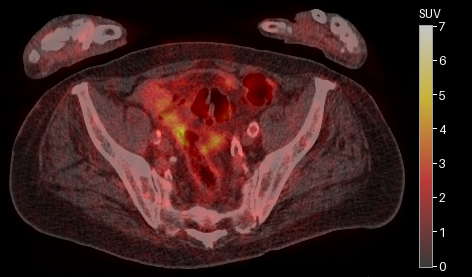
PET/CT with FDG, axial view; PET fused with CT.
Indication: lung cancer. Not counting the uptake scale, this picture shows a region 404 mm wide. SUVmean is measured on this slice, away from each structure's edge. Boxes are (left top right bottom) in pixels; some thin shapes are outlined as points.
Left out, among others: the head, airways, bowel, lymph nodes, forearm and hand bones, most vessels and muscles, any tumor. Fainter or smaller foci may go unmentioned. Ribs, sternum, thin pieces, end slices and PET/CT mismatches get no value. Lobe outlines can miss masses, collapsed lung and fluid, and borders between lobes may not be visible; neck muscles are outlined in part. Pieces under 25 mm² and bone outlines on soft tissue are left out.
Pelvis.
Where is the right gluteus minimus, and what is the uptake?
Outline 70,101 77,106 81,124 108,163 108,171 92,162 73,137 64,113; mean SUV 0.8.
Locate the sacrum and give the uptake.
Outline 153,172 171,185 168,199 173,209 188,211 197,206 218,214 235,211 243,205 244,185 255,172 257,176 252,191 254,227 241,233 236,230 232,217 223,217 217,228 226,233 213,241 211,247 187,233 186,229 199,227 189,217 174,234 167,233 164,225 158,224 158,189; mean SUV 1.2.
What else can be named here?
Left gluteus minimus: outline 329,92 337,95 343,105 334,139 323,153 301,165 304,155 320,140 324,100; mean SUV 0.8
Right external iliac vein: (158 138 169 150)
Right gluteus medius: outline 58,114 65,121 69,140 78,156 99,174 122,185 125,197 118,199 89,187 67,187 50,177 49,129; mean SUV 0.6
Right iliopsoas muscle: (93 94 149 151); mean SUV 0.9
Left iliac artery: (247 121 258 136)
Left gluteus medius: outline 344,109 351,112 359,132 362,167 339,181 290,194 290,186 296,178 340,139; mean SUV 0.6
Right iliac bone: outline 81,83 86,83 92,107 109,136 127,151 142,157 148,165 157,194 154,224 147,222 116,169 90,137 78,95 72,91; mean SUV 1.1
Right iliac artery: (150 131 160 144)
Left gluteus maximus: outline 335,188 348,188 351,193 339,204 298,217 271,233 263,233 295,203; mean SUV 0.5
Left iliac bone: outline 316,78 334,85 323,100 319,133 289,172 265,219 259,222 255,208 259,166 267,155 285,146 303,127 315,104; mean SUV 1.1
Left iliopsoas muscle: (259 85 315 150); mean SUV 0.8
Left external iliac vein: (243 134 252 145)
Right gluteus maximus: outline 66,191 89,192 101,198 148,225 152,239 136,239 95,221 62,197 62,192; mean SUV 0.6
There is also increased uptake at (176 127 184 137) (SUV up to 4.8 here), outside the named organs.